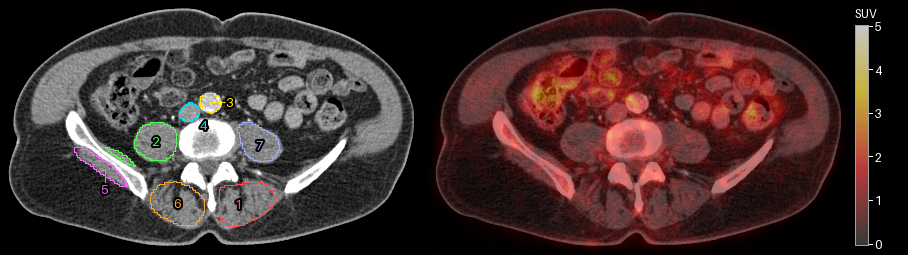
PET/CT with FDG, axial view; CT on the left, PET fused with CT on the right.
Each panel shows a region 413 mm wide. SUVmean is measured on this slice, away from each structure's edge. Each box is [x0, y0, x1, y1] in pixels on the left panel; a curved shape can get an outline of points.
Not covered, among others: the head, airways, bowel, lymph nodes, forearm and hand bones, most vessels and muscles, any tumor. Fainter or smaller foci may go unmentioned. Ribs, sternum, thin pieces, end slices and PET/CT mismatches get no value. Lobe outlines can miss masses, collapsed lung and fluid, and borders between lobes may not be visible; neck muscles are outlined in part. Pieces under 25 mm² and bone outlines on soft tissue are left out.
Level of the iliac crests.
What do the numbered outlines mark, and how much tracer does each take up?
1: left deep back muscles, SUVmean about 0.6
2: right psoas and iliacus, SUVmean about 0.7
3: aorta
4: inferior vena cava, SUVmean about 1.3
5: right gluteus medius, SUVmean about 0.7
6: right deep back muscles, SUVmean about 0.6
7: left psoas, SUVmean about 0.8
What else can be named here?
Left ilium: outline 344,138 346,141 340,154 320,174 298,191 285,194 285,187 291,179 321,161; SUVmean about 1.2
Right ilium: outline 71,110 78,113 99,147 143,176 147,189 144,198 134,194 127,179 112,164 70,137 67,116; SUVmean about 1.7
Vertebrae (parts of two levels): [179, 119, 233, 154] and [180, 162, 196, 180] and [220, 162, 236, 180] and [187, 169, 204, 188] and [213, 169, 230, 183] and [208, 184, 215, 211]